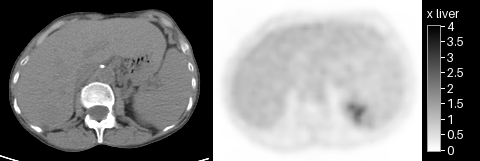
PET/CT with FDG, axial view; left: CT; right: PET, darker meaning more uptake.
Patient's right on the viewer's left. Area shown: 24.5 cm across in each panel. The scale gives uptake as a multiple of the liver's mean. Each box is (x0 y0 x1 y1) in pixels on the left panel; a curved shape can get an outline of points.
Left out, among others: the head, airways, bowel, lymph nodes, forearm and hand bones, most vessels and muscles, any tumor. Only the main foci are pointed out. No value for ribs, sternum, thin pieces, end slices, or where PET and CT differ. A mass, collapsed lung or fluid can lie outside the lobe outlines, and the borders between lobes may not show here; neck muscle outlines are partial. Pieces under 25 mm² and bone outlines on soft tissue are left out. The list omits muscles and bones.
Abdomen.
[{"structure": "liver", "location": "(18 20 166 128)", "uptake": "here 1.0 times the whole liver's mean"}, {"structure": "spleen", "location": "(134 48 189 127)", "uptake": "mean uptake 0.8 times the liver's outside the focus"}, {"structure": "stomach", "location": "(129 52 160 83)", "uptake": "mean uptake 0.7 times the liver's"}, {"structure": "aorta", "location": "(96 66 114 82)", "uptake": "mean uptake 0.8 times the liver's"}, {"structure": "inferior vena cava", "location": "(77 65 91 82)"}]
A focus of increased uptake lies over the spleen, at (137 106 149 117); peak uptake 2.5 times the liver's mean.